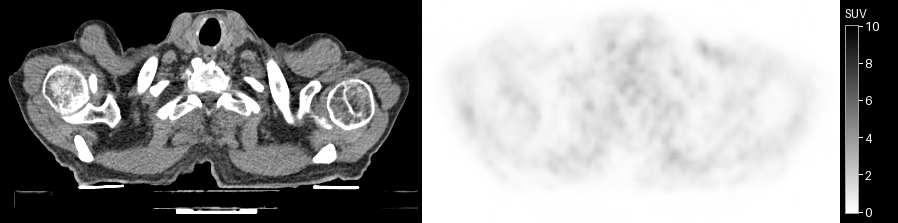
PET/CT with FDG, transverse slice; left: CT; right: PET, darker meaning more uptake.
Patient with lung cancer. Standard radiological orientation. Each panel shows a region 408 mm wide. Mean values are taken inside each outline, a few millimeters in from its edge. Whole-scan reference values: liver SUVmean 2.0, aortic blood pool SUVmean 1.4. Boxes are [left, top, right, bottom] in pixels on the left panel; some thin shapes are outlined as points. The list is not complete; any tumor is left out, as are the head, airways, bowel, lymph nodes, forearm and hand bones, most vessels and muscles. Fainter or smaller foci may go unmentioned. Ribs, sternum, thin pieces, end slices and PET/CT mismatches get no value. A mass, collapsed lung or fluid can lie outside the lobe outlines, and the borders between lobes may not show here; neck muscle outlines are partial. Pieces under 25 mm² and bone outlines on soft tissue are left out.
Lower neck and top of the chest.
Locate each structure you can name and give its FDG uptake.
Structures:
- Left thyroid lobe: [223, 33, 232, 49]
- Right thyroid lobe: [185, 30, 197, 50]
- Left deep back muscles: [213, 110, 239, 140]; SUVmean 1.1
- Right deep back muscles: [176, 110, 203, 138]; SUVmean 1.4
- Left clavicle: outline 270,59 285,83 289,109 300,123 289,122 274,99 267,67; SUVmean 0.8
- Right clavicle: [137, 56, 156, 91]; SUVmean 1.0
- Left humerus: [327, 79, 374, 130]; SUVmean 0.4
- Right humerus: [43, 65, 93, 115]; SUVmean 0.7
- Left scapula: [295, 82, 333, 128] and [314, 143, 336, 162]; SUVmean 1.0
- Right scapula: [61, 95, 119, 126] and [74, 135, 92, 161]; SUVmean 0.9
- Vertebrae (parts of three levels): [192, 58, 200, 63] and [189, 62, 228, 91] and [218, 93, 249, 114] and [169, 95, 200, 118]; SUVmean 1.8
- Right ribs: [152, 81, 168, 95] and [157, 96, 180, 117]
- Left ribs: [245, 78, 262, 91] and [236, 91, 259, 111]